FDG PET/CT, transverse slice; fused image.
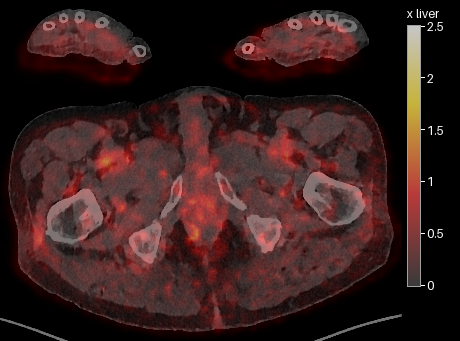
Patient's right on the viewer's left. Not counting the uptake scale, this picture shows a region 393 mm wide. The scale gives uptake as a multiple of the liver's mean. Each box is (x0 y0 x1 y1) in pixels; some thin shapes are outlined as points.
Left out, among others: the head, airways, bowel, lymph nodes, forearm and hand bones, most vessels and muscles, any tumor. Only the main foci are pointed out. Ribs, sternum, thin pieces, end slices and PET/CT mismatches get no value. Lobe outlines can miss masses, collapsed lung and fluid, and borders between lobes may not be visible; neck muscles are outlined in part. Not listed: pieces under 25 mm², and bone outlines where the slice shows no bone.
Pelvic level.
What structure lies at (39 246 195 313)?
Right gluteus maximus, mean uptake 0.2 times the liver's.
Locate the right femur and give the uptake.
At (47 188 103 243); mean uptake 0.2 times the liver's.
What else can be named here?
Right inferior pubic (ischiopubic) ramus and ischium: outline 179,175 182,175 180,198 162,220 154,261 144,262 133,251 130,235 158,219; mean uptake 0.4 times the liver's
Right iliopsoas: (86 177 98 193)
Left inferior pubic (ischiopubic) ramus and ischium: outline 216,172 228,180 235,196 252,214 279,220 279,239 271,250 259,250 246,223 219,191; mean uptake 0.4 times the liver's
Left gluteus maximus: (229 225 368 307); mean uptake 0.2 times the liver's
Left iliopsoas: (304 168 311 174)
Left femur: (303 171 364 224); mean uptake 0.2 times the liver's